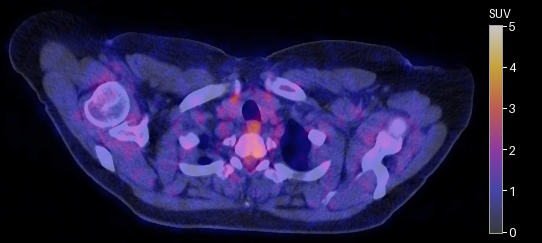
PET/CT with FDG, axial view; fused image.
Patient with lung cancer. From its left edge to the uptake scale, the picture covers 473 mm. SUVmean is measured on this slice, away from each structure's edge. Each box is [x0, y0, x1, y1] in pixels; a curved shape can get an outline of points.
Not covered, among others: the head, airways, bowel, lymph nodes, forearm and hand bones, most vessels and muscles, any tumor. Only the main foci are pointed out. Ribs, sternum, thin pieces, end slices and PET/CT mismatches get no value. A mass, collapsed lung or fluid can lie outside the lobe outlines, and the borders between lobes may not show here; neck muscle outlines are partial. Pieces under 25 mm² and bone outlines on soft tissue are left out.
Lower neck and top of the chest.
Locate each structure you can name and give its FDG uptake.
On this slice:
Left upper lobe: [282, 122, 309, 168]
Left thyroid lobe: [251, 95, 277, 121]; SUVmean about 1.7
Right thyroid lobe: [224, 96, 250, 120]
Left deep back muscles: [251, 176, 279, 203]; SUVmean about 0.9
Right deep back muscles: [213, 173, 243, 200]; SUVmean about 1.1
Left clavicle: [266, 78, 305, 100]; SUVmean about 1.4
Right clavicle: [180, 84, 227, 111] and [234, 82, 239, 92]; SUVmean about 1.1
Left humerus: [385, 118, 406, 137]
Right humerus: [84, 82, 129, 129]; SUVmean about 1.3
Left scapula: [361, 130, 401, 198]; SUVmean about 1.2
Right scapula: [106, 117, 148, 145] and [94, 146, 113, 170]; SUVmean about 1.3
Vertebrae (parts of two levels): [236, 133, 266, 155] and [231, 158, 241, 165] and [257, 161, 267, 169] and [217, 166, 232, 177] and [265, 170, 281, 181]; SUVmean about 2.3
Right ribs: [180, 135, 198, 148] and [224, 137, 235, 144] and [180, 161, 224, 175]
Left ribs: [308, 130, 324, 145] and [267, 140, 274, 148] and [304, 161, 329, 180] and [274, 164, 295, 178]